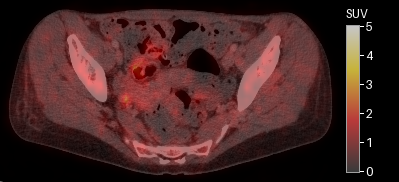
18F-FDG PET/CT, axial view; fused image.
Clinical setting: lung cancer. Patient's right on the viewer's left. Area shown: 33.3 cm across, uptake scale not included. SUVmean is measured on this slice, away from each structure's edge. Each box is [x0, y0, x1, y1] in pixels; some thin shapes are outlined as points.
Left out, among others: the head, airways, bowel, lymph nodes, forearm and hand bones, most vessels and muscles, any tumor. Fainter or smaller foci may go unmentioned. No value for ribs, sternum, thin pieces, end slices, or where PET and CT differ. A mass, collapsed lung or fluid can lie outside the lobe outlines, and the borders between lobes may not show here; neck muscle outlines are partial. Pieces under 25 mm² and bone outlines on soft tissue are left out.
Pelvic level.
[{"structure": "left external iliac artery", "location": "[231, 44, 236, 51]"}, {"structure": "right external iliac artery", "location": "[112, 41, 117, 47]"}, {"structure": "left external iliac vein", "location": "[223, 52, 234, 66]"}, {"structure": "right external iliac vein", "location": "[114, 50, 122, 63]"}, {"structure": "left gluteus maximus", "location": "outline 301,93 302,107 293,120 215,152 249,121 273,112", "uptake": "SUVmean 0.5"}, {"structure": "right gluteus maximus", "location": "outline 38,90 99,119 133,150 136,157 126,157 102,138 49,117 38,97", "uptake": "SUVmean 0.6"}, {"structure": "left gluteus medius", "location": "outline 300,30 310,36 314,50 313,72 307,86 290,100 254,114 255,105 294,64 295,33", "uptake": "SUVmean 0.7"}, {"structure": "right gluteus medius", "location": "outline 41,27 45,27 48,33 48,54 57,74 75,96 94,108 93,112 87,111 73,98 38,89 32,74 31,44 35,32", "uptake": "SUVmean 0.7"}, {"structure": "left gluteus minimus", "location": "outline 289,35 294,35 293,60 273,86 267,91 261,91 266,79 277,67 283,52 283,42", "uptake": "SUVmean 0.7"}, {"structure": "right gluteus minimus", "location": "outline 57,25 62,30 66,60 82,82 85,92 61,74 52,57 51,35", "uptake": "SUVmean 0.7"}, {"structure": "left iliopsoas", "location": "outline 275,18 282,21 279,31 271,36 247,67 238,66 234,60 235,50 259,35", "uptake": "SUVmean 0.7"}, {"structure": "right iliopsoas", "location": "[67, 18, 113, 66]", "uptake": "SUVmean 0.7"}, {"structure": "left ilium", "location": "[237, 36, 280, 111] and [221, 125, 228, 135]", "uptake": "SUVmean 1.1"}, {"structure": "right ilium", "location": "[67, 35, 107, 101]", "uptake": "SUVmean 1.3"}, {"structure": "sacrum", "location": "[134, 141, 211, 163]", "uptake": "SUVmean 1.2"}]